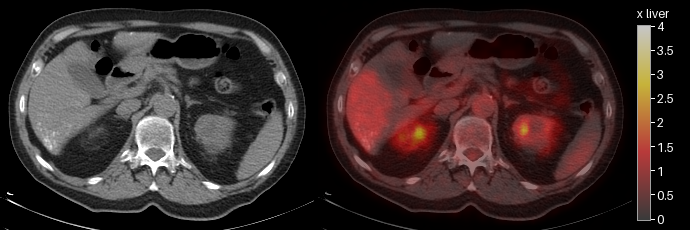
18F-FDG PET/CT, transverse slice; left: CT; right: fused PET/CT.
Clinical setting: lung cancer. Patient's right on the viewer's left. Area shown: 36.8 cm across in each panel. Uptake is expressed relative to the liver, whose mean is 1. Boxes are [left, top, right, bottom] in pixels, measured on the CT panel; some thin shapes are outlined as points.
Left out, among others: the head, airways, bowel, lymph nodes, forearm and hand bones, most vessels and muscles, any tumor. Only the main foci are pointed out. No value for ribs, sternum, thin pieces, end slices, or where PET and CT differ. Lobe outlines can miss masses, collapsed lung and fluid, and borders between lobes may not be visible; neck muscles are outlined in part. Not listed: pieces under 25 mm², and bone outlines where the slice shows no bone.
The slice passes through the abdomen.
Left adrenal gland at [185, 95, 200, 107]. The right adrenal gland is at [115, 116, 128, 120]. Gallbladder, [69, 63, 102, 97], mean uptake 0.5 times the liver's. Left kidney [194, 114, 233, 152]: mean uptake 1.2 times the liver's. Liver [28, 41, 104, 154] and [112, 31, 161, 51]: mean uptake on this slice 0.9 times the whole liver's mean. Pancreas [138, 64, 175, 85]: mean uptake 0.4 times the liver's. Spleen [236, 112, 283, 179]: mean uptake 0.6 times the liver's. The stomach is at [120, 32, 220, 72], mean uptake 0.3 times the liver's. Aorta, [153, 94, 177, 116], mean uptake 0.9 times the liver's. The inferior vena cava is at [116, 99, 139, 115], mean uptake 0.7 times the liver's. The portal and splenic vein is at [126, 85, 145, 95] and [166, 75, 179, 83]. Left deep back muscles [159, 171, 212, 202]: mean uptake 0.3 times the liver's. Right deep back muscles, [92, 168, 148, 197], mean uptake 0.3 times the liver's. Vertebrae (parts of two levels), [131, 117, 174, 173] and [150, 184, 156, 189], mean uptake 0.7 times the liver's. Right ribs at [32, 65, 38, 74] and [20, 97, 23, 107] and [121, 152, 131, 160] and [37, 156, 51, 169] and [88, 178, 101, 183]. Left ribs: [278, 76, 285, 82] and [289, 104, 293, 117] and [180, 159, 191, 167] and [259, 162, 274, 176] and [204, 182, 219, 188].
On PET there is increased uptake at [203, 125, 209, 134], in or next to the left kidney (peak uptake 2.6 times the liver's mean).
There is increased uptake at [96, 127, 106, 140] (peak uptake 2.9 times the liver's mean).